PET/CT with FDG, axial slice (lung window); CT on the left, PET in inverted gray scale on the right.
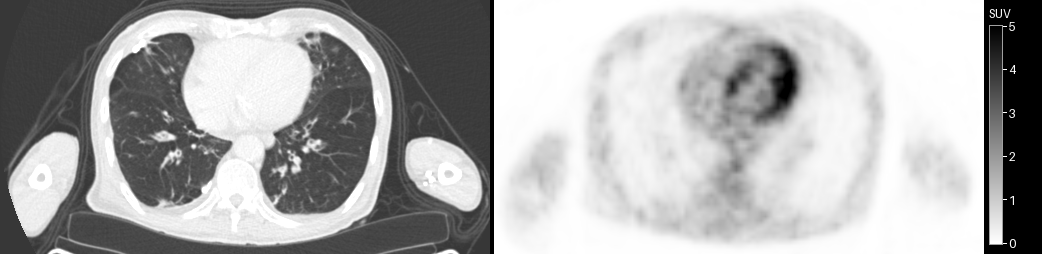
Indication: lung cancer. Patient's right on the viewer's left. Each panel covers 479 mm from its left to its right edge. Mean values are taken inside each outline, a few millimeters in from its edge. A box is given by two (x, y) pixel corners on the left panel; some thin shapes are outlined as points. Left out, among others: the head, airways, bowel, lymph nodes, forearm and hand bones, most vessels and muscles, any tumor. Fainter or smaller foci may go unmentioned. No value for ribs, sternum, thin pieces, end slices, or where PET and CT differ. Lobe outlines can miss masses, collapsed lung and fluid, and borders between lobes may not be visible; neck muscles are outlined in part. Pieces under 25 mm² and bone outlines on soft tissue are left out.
Thoracic level.
Outlined structures:
- Left lower lobe: (260, 84)-(375, 213); SUVmean 0.4
- Right lower lobe: (110, 92)-(232, 206); SUVmean 0.4
- Right middle lobe: (110, 33)-(193, 111); SUVmean 0.3
- Left upper lobe: (297, 32)-(370, 111); SUVmean 0.5
- Myocardium: outline (276, 41) (298, 44) (306, 50) (312, 64) (312, 82) (306, 100) (298, 113) (282, 122) (270, 122) (267, 117) (289, 106) (302, 83) (302, 60) (292, 48) (273, 51) (239, 97) (234, 91) (251, 60); SUVmean 2.8
- Left atrium: (234, 103)-(266, 125); SUVmean 2.1
- Right atrium: (182, 67)-(233, 129); SUVmean 1.5
- Left ventricle: (240, 49)-(302, 116); SUVmean 3.1
- Right ventricle: (202, 37)-(275, 91); SUVmean 1.5
- Aorta: (234, 135)-(262, 160); SUVmean 1.6
- Left deep back muscles: (239, 215)-(284, 236); SUVmean 1.0
- Right deep back muscles: (191, 214)-(230, 231); SUVmean 1.3
- Left humerus: (438, 162)-(460, 184); SUVmean 0.7
- Right humerus: (29, 164)-(51, 189); SUVmean 1.0
- Sternum: (223, 21)-(267, 36)
- Vertebrae (parts of two levels): (217, 160)-(258, 210) and (231, 212)-(239, 228); SUVmean 1.6
- Right ribs: (139, 27)-(153, 37) and (106, 52)-(121, 76) and (102, 98)-(107, 122) and (106, 140)-(113, 166) and (122, 184)-(144, 213) and outline (214, 188) (219, 197) (210, 209) (205, 213) (187, 217) (187, 214) (207, 200)
- Left ribs: (359, 52)-(373, 71) and (374, 92)-(381, 114) and (370, 138)-(376, 162) and (342, 184)-(363, 213) and outline (259, 193) (262, 202) (268, 209) (279, 217) (295, 223) (283, 225) (264, 217) (254, 201)